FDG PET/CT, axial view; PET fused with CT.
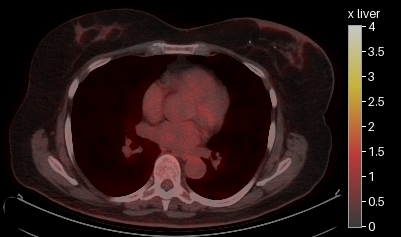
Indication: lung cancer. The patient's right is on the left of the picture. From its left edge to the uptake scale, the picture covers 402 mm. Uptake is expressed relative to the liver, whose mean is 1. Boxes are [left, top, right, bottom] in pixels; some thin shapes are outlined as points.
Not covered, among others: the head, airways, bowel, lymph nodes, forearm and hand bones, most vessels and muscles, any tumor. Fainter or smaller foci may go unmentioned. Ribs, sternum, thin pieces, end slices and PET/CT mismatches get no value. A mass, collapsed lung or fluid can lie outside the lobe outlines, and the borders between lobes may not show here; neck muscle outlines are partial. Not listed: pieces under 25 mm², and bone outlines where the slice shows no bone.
Chest.
[{"structure": "left lower lobe", "location": "[186, 143, 264, 198]", "uptake": "mean uptake 0.3 times the liver's"}, {"structure": "right lower lobe", "location": "[72, 133, 159, 196]", "uptake": "mean uptake 0.3 times the liver's"}, {"structure": "right middle lobe", "location": "[71, 56, 173, 138]", "uptake": "mean uptake 0.2 times the liver's"}, {"structure": "left upper lobe", "location": "[193, 54, 270, 148]", "uptake": "mean uptake 0.2 times the liver's"}, {"structure": "myocardium", "location": "[193, 87, 228, 127]", "uptake": "mean uptake 0.7 times the liver's"}, {"structure": "left atrium", "location": "[154, 121, 202, 150]", "uptake": "mean uptake 0.7 times the liver's"}, {"structure": "right atrium", "location": "[141, 82, 164, 117]", "uptake": "mean uptake 0.7 times the liver's"}, {"structure": "left ventricle", "location": "[191, 106, 195, 114]"}, {"structure": "right ventricle", "location": "[167, 68, 216, 99]", "uptake": "mean uptake 0.6 times the liver's"}, {"structure": "aorta", "location": "[165, 95, 188, 119] and [185, 157, 205, 178]", "uptake": "mean uptake 0.7 times the liver's"}, {"structure": "left deep back muscles", "location": "[170, 199, 197, 213]"}, {"structure": "right deep back muscles", "location": "[133, 198, 160, 210]"}, {"structure": "left scapula", "location": "[257, 159, 290, 185]"}, {"structure": "right scapula", "location": "[48, 157, 76, 184]"}, {"structure": "sternum", "location": "[161, 44, 194, 53]"}, {"structure": "vertebrae (parts of two levels)", "location": "[140, 155, 192, 202] and [162, 200, 168, 209]", "uptake": "mean uptake 0.7 times the liver's"}, {"structure": "right ribs", "location": "[88, 59, 108, 70] and [69, 80, 77, 97] and [65, 119, 73, 161] and outline 151,178 152,182 150,186 140,197 127,201 115,201 111,199 127,196 136,192"}, {"structure": "left ribs", "location": "[246, 64, 263, 77] and [270, 90, 275, 106] and [267, 123, 275, 150] and outline 253,180 251,186 239,199 221,206 194,200 187,191 189,189 205,199 223,200 238,193"}]